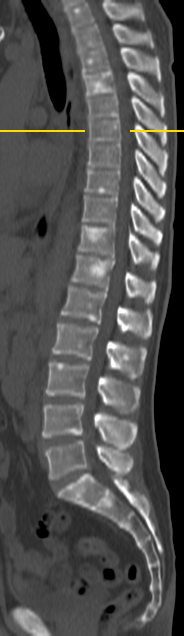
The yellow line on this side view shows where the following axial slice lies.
Level: T7.
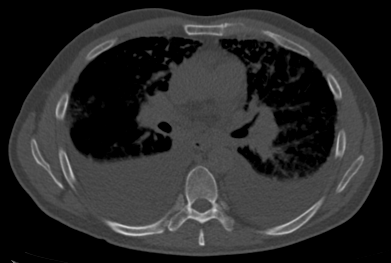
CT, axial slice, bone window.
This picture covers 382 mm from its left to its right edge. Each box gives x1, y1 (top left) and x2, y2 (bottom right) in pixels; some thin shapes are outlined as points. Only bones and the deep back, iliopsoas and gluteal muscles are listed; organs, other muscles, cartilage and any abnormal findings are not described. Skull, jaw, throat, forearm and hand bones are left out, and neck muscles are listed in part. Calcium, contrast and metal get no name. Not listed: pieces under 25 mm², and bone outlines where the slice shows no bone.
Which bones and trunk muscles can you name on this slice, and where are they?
| Structure | Location |
|---|---|
| part of T6 | x1=199 y1=230 x2=203 y2=244 |
| T7 vertebra | x1=168 y1=167 x2=233 y2=230 |
| left 4th rib | x1=269 y1=33 x2=309 y2=56 |
| left 5th rib | x1=327 y1=74 x2=340 y2=99 |
| left 6th rib | x1=335 y1=131 x2=345 y2=159 |
| left 7th rib | outline 321,199 319,207 297,229 279,235 258,232 279,227 296,219 |
| right 4th rib | x1=86 y1=40 x2=114 y2=59 |
| right 5th rib | x1=56 y1=94 x2=68 y2=119 |
| right 6th rib | x1=59 y1=151 x2=75 y2=190 |
| right 7th rib | x1=107 y1=217 x2=167 y2=235 and x1=170 y1=196 x2=183 y2=213 |
| sternum | x1=183 y1=24 x2=224 y2=35 |
| left scapula | outline 359,156 363,157 359,168 345,186 340,191 337,191 345,172 |
| right scapula | outline 33,139 41,156 49,165 61,187 36,162 31,151 31,141 |
| left deep back muscles | x1=206 y1=223 x2=245 y2=244 |
| right deep back muscles | x1=164 y1=222 x2=197 y2=244 |